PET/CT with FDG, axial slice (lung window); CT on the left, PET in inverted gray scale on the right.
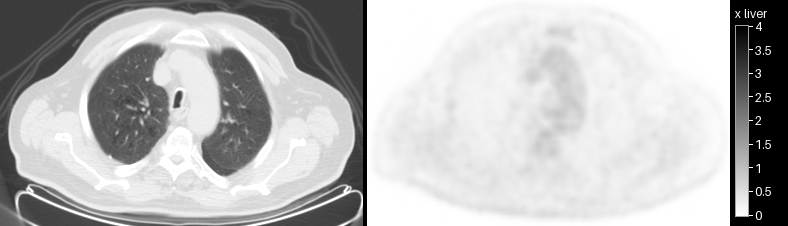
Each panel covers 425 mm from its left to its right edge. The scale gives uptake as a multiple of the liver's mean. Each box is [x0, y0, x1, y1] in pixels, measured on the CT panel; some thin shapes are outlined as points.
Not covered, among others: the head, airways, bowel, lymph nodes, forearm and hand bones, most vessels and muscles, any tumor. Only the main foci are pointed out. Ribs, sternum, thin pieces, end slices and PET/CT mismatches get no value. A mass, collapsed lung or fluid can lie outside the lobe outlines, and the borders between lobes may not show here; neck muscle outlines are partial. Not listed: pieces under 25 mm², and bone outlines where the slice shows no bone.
Thoracic level.
Upper lobe of the left lung, [202, 47, 270, 175], about 0.2 x liver. The upper lobe of the right lung is at [88, 43, 169, 164], about 0.2 x liver. Aorta [180, 56, 218, 133]: about 0.7 x liver. The left paraspinal muscles are at [178, 171, 202, 190], about 0.5 x liver. Right paraspinal muscles [144, 168, 170, 188]: about 0.4 x liver. Left scapula: outline 293,139 302,139 305,143 303,145 294,146 288,160 268,179 266,184 269,191 268,193 262,193 257,188 240,188 233,193 231,191 234,186 247,186 251,183 258,182 254,181 258,181 259,183 269,176 287,158 290,143. Right scapula at outline 58,133 66,133 71,137 74,154 101,177 109,180 124,179 128,186 107,183 96,188 99,181 97,176 76,160 68,142 56,138. The sternum is at [173, 29, 207, 45]. Vertebra [158, 129, 201, 179]: about 0.7 x liver. Right ribs at [118, 35, 144, 53] and [80, 93, 90, 136] and [117, 161, 146, 175]. Left ribs at [239, 45, 262, 79] and [254, 140, 271, 166] and outline 194,147 204,163 224,179 225,186 214,183 205,175 204,170 194,158.